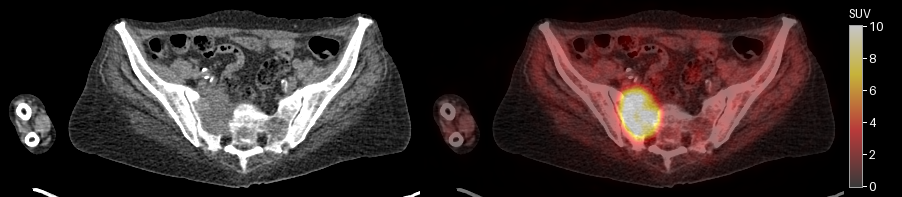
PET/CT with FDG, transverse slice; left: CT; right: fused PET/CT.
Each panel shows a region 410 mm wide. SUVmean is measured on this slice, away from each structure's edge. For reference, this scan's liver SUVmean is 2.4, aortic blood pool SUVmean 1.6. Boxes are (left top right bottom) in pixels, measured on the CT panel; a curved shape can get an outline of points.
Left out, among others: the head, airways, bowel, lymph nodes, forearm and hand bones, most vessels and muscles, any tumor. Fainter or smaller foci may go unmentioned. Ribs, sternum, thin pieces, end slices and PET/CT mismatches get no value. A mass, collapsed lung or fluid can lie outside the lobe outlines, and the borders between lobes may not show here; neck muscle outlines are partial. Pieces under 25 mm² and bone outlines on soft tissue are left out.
The slice passes through the pelvis.
On this slice:
Right iliac artery: (201 69 208 77)
Left iliac vein: (288 76 297 88)
Right iliac vein: (192 70 204 77)
Left deep back muscles: (252 155 274 169); SUVmean 1.2
Right deep back muscles: (214 152 237 169); SUVmean 1.1
Left gluteus maximus: outline 357,107 365,109 359,122 338,132 310,154 297,157 298,150 312,135 341,120; SUVmean 1.2
Right gluteus maximus: outline 123,109 136,110 184,138 196,150 196,157 185,157 138,134 124,122; SUVmean 1.1
Left gluteus medius: outline 374,50 381,58 381,75 376,85 361,100 320,122 323,113 362,77; SUVmean 1.7
Right gluteus medius: outline 108,58 113,58 120,77 138,95 164,109 173,122 158,119 115,94 106,77; SUVmean 1.5
Left gluteus minimus: outline 366,33 370,33 373,45 364,69 347,89 338,92 354,69 358,49; SUVmean 1.6
Right gluteus minimus: outline 115,41 119,41 134,74 156,96 156,100 138,91 123,74 115,57; SUVmean 1.5
Left iliopsoas: outline 351,35 341,62 327,78 306,83 298,77 294,68 298,59 311,59 318,66 328,63 345,48; SUVmean 2.0
Right iliopsoas: (143 53 193 83); SUVmean 2.0
Left ilium: outline 358,18 370,19 370,23 362,33 353,69 328,99 304,139 291,146 292,124 303,102 301,89 322,83 337,69 357,29; SUVmean 2.0
Right ilium: outline 120,23 133,39 148,68 166,83 184,87 185,98 196,121 197,145 183,134 165,104 135,74 128,50 115,29; SUVmean 1.9
Sacrum: (186 92 300 169); SUVmean 2.0 away from the focus
A focus of increased uptake lies at the edge of the sacrum, at (192 85 237 141); peak above SUV 10, the top of the scale.